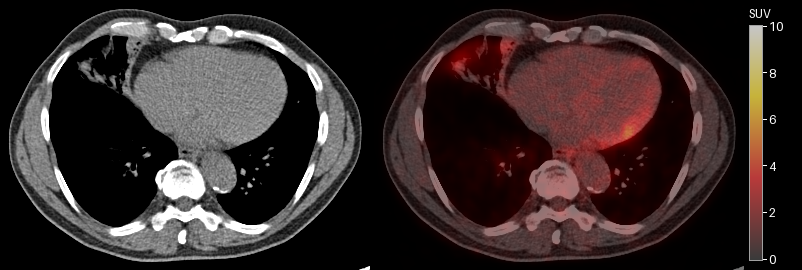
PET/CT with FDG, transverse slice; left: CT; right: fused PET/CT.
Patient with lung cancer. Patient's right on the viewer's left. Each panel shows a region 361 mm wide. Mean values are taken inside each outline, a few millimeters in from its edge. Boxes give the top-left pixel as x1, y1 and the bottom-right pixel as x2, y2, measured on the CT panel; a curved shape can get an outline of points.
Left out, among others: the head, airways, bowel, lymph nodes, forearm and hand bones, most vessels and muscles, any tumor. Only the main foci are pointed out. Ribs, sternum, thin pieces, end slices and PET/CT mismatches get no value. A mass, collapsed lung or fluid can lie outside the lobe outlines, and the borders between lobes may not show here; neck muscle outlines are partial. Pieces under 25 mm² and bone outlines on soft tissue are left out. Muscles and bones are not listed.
Thoracic level.
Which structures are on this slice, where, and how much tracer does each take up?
On this slice:
- Lower lobe of the left lung: x1=217 y1=129 x2=316 y2=223; mean SUV 0.7
- Lower lobe of the right lung: x1=49 y1=83 x2=176 y2=226; mean SUV 0.6
- Middle lobe of the right lung: outline 68,61 73,61 73,70 83,82 95,85 65,82 53,88 54,79 and x1=114 y1=36 x2=125 y2=66 and x1=71 y1=37 x2=107 y2=57 and x1=106 y1=60 x2=114 y2=72
- Upper lobe of the left lung: x1=270 y1=52 x2=318 y2=135; mean SUV 0.5
- Heart muscle: outline 251,58 272,59 281,67 287,81 286,102 266,132 250,142 230,145 223,136 249,132 273,111 279,97 276,72 267,65 251,66 237,74 218,95 202,106 201,111 197,109 197,99 222,73; mean SUV 2.4
- Left atrium: x1=180 y1=116 x2=221 y2=143; mean SUV 1.5
- Right atrium: x1=134 y1=67 x2=193 y2=131; mean SUV 1.2
- Left ventricle: x1=200 y1=66 x2=278 y2=137; mean SUV 1.7
- Right ventricle: x1=162 y1=47 x2=253 y2=102; mean SUV 1.4
- Aorta: x1=203 y1=153 x2=236 y2=194; mean SUV 1.5
A focus of increased uptake lies in the chest, right of the midline, next to the middle lobe of the right lung, at x1=77 y1=50 x2=96 y2=69; SUV up to 3.4 here. Focal uptake in the chest, right of the midline, next to the middle lobe of the right lung, at x1=125 y1=42 x2=137 y2=53: SUV up to 3.1 here.